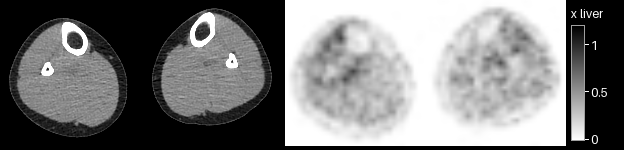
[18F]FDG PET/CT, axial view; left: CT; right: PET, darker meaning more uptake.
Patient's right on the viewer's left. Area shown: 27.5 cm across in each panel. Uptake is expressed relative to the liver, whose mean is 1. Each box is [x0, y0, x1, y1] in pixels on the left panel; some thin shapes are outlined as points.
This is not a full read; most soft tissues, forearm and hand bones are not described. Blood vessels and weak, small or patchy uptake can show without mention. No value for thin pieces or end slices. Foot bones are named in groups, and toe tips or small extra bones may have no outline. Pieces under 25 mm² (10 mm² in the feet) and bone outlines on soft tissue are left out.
The slice passes through the lower legs.
Left fibula at [226, 53, 237, 68]. The right fibula is at [41, 62, 53, 75]. The left tibia is at [190, 12, 215, 47], mean uptake 0.1 times the liver's. The right tibia is at [61, 22, 87, 55], mean uptake 0.1 times the liver's.